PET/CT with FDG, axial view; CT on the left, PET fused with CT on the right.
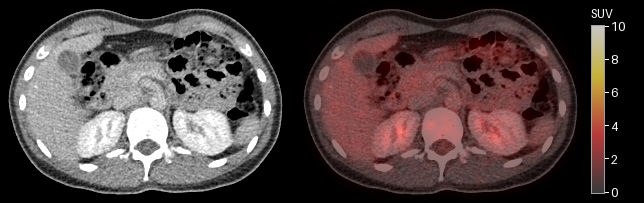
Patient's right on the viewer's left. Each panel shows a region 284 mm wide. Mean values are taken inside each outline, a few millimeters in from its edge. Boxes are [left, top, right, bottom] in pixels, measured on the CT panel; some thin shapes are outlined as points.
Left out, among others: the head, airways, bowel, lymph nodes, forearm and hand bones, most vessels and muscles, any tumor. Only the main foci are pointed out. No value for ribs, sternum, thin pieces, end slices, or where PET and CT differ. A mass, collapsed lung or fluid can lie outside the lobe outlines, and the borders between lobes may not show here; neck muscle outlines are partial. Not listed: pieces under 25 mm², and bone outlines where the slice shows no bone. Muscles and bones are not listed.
The slice passes through the abdomen.
Gallbladder, [57, 50, 79, 72], SUVmean 1.0, below the liver. The left kidney is at [173, 108, 232, 155], SUVmean 2.0, above the liver. Right kidney, [76, 111, 124, 157], SUVmean 2.2, above the liver. The liver is at [27, 33, 101, 163], SUVmean 1.7. The pancreas is at [107, 61, 161, 89], SUVmean 1.7, similar to the liver. Spleen [236, 116, 258, 143]: SUVmean 1.4, below the liver. Stomach at [134, 51, 141, 57]. The aorta is at [150, 93, 166, 109]. Inferior vena cava [113, 90, 138, 109]: SUVmean 1.2, below the liver. The portal and splenic vein is at [133, 71, 156, 80].